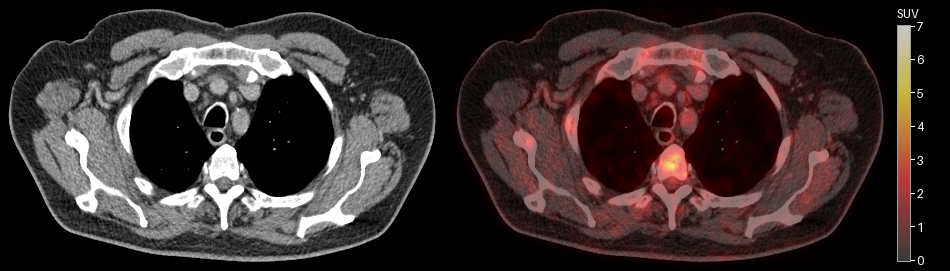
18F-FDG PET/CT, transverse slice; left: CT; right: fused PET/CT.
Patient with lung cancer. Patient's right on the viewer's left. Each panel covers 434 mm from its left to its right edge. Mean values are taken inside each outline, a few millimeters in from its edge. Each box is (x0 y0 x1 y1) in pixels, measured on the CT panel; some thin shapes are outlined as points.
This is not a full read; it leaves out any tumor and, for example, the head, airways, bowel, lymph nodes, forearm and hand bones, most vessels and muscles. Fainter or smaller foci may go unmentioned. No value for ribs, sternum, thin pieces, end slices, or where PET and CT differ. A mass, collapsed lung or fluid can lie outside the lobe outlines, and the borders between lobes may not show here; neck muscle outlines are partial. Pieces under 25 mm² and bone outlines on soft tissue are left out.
The slice passes through the chest.
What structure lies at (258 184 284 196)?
Left lower lobe.
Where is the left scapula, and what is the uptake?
Outline 375,150 380,154 378,159 366,165 361,183 341,206 342,212 352,215 353,219 343,224 320,220 299,235 301,218 326,212 351,190 360,178 361,154; SUVmean about 0.8.
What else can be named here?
Left ribs: (269 50 291 77) and (309 73 332 108) and (326 138 340 174) and (252 191 312 206)
Left upper lobe: (236 76 332 192); SUVmean about 0.4
Right deep back muscles: (185 200 217 223); SUVmean about 1.0
Vertebrae (parts of three levels): (217 145 233 151) and (208 152 238 179) and outline 205,186 216,189 219,194 242,189 227,206 225,228 220,227 219,206 205,191 and (231 186 241 191) and (188 195 202 207) and (243 197 258 210); SUVmean about 3.3
Sternum: (193 42 256 66)
Left clavicle: (247 71 257 81)
Left deep back muscles: (229 201 258 226); SUVmean about 0.6
Right ribs: (147 52 180 83) and (118 106 131 151) and (136 178 151 192) and (162 189 196 204)
Right upper lobe: (130 80 212 191); SUVmean about 0.5
Right scapula: outline 71,129 87,139 86,160 90,171 138,206 145,225 140,224 138,213 123,197 108,195 102,189 95,193 97,204 93,211 83,209 77,203 77,197 88,190 90,183 81,167 78,151 65,139; SUVmean about 1.3